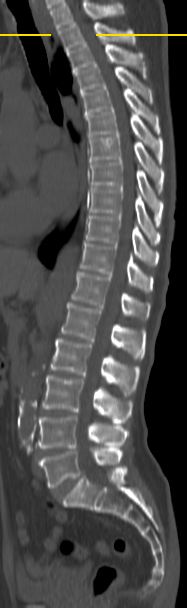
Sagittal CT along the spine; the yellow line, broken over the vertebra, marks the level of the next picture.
The line crosses the T2 vertebral body.
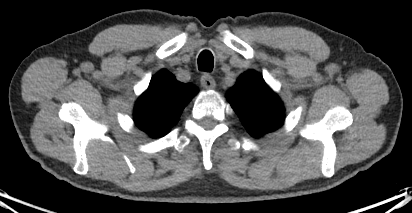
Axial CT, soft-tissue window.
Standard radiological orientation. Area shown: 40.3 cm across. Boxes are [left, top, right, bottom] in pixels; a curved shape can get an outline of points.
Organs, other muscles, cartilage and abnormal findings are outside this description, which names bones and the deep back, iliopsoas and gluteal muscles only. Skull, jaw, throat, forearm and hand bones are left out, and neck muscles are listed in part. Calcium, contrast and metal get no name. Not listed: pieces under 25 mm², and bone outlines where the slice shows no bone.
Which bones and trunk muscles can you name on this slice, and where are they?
On this slice:
- T2 vertebra: [192, 91, 224, 120] and outline 188,123 205,131 220,124 227,127 210,145 209,168 204,164 200,140 188,130
- Part of T3: [175, 136, 187, 148] and [230, 140, 238, 147]
- Left 1st rib: [263, 72, 278, 91]
- Left 2nd rib: [284, 110, 299, 131]
- Left 3rd rib: [243, 141, 251, 147]
- Right 1st rib: [135, 76, 149, 95]
- Right 2nd rib: [120, 116, 133, 131]
- Right 3rd rib: [143, 130, 177, 151]
- Left clavicle: [224, 33, 254, 57]
- Right clavicle: [156, 34, 185, 58]
- Left scapula: [299, 105, 351, 175]
- Right scapula: [59, 102, 108, 173]
- Left deep back muscles: [212, 139, 239, 168]
- Right deep back muscles: [171, 140, 200, 169]